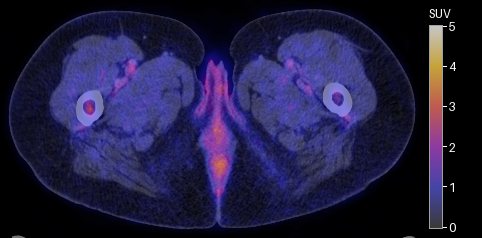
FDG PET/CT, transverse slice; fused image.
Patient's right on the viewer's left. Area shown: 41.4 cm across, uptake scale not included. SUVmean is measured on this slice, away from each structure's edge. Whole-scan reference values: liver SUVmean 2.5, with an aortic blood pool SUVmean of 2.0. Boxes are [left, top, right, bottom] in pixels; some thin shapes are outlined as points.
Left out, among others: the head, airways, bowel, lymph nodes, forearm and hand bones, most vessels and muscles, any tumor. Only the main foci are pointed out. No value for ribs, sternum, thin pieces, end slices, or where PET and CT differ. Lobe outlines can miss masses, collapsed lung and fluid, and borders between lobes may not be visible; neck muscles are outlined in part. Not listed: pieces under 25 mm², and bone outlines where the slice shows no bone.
Level of the upper thighs, below the pelvic bones.
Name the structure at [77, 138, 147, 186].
Right gluteus maximus, SUVmean about 0.7.
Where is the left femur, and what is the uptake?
At [323, 82, 351, 116]; SUVmean about 1.1.
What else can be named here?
Left gluteus maximus: [305, 127, 347, 170]; SUVmean about 0.6
Right femur: [76, 90, 103, 125]; SUVmean about 1.3